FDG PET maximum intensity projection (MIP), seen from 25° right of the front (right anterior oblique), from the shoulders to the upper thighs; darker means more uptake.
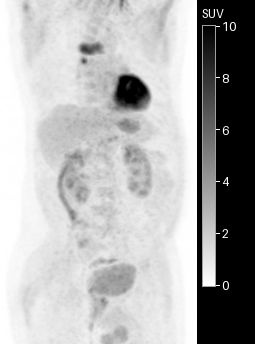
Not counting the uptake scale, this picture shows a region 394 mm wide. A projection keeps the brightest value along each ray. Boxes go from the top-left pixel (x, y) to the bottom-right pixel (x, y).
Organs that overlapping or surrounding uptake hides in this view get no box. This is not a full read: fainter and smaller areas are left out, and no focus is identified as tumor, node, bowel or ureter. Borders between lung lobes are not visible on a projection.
The heart is at (88, 64) to (153, 113), peak above SUV 10, the top of the scale. Liver, (36, 104) to (140, 169), projected value about SUV 2.2. Left kidney, (118, 135) to (156, 199), peak SUV 5.3 in this picture. The right kidney is at (55, 138) to (92, 205), peak SUV 5.0 in this picture. The urinary bladder is at (85, 268) to (136, 303), peak SUV 5.0 in this picture.
An area of increased uptake lies in the right lung field, in or next to the right upper lobe, covering (77, 40) to (105, 55); peak SUV 7.8 in this picture. Focal uptake in the chest, right of the midline, at (78, 55) to (88, 65): peak SUV 6.8 in this picture. A focus of increased uptake lies in the lower neck, left of the midline, at (117, 0) to (124, 11); peak SUV 5.9 in this picture. Focal uptake in the right arm or shoulder, at (22, 2) to (30, 12): peak SUV 3.9 in this picture. A focus of increased uptake lies in the lower neck, near the midline, at (105, 0) to (114, 8); peak SUV 3.8 in this picture. There is a focus of increased uptake in the lower neck, left of the midline (peak SUV 3.4 in this picture), at (124, 0) to (129, 6).
Further increased uptake at (58, 164) to (68, 187) and (68, 209) to (75, 220) (highest among them: peak SUV 5.1 in this picture) lies outside the named organs, though on this projection it may overlap them.